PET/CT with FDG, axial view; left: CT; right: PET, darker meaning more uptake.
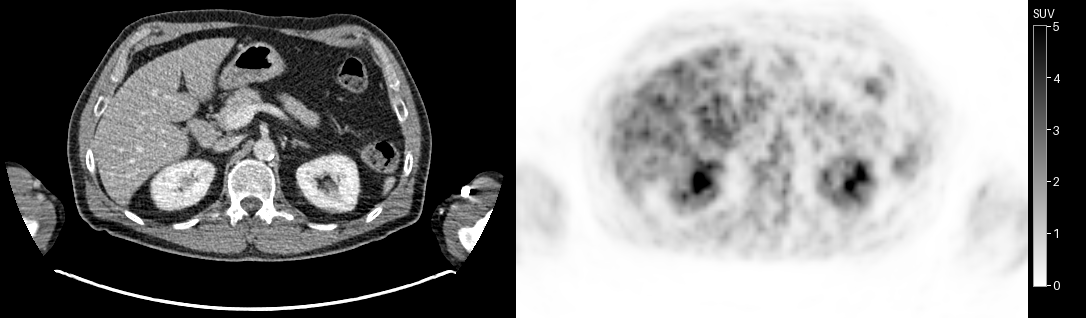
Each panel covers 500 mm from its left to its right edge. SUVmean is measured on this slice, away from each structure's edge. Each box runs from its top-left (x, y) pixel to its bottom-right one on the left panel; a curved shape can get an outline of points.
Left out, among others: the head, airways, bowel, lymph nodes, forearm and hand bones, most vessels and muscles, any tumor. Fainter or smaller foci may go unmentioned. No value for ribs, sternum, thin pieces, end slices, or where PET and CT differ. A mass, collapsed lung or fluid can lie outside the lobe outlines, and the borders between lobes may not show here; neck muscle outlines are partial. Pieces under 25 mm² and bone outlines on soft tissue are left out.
Abdomen.
[{"structure": "left adrenal", "location": "(292, 139) to (308, 146)"}, {"structure": "left kidney", "location": "(295, 155) to (359, 212)", "uptake": "mean SUV 2.8"}, {"structure": "right kidney", "location": "(151, 159) to (214, 209)", "uptake": "mean SUV 3.1"}, {"structure": "liver", "location": "(94, 38) to (234, 205)", "uptake": "mean SUV 2.1"}, {"structure": "pancreas", "location": "(217, 87) to (260, 129)", "uptake": "mean SUV 2.2"}, {"structure": "spleen", "location": "(383, 176) to (394, 192)"}, {"structure": "stomach with its contents", "location": "(218, 42) to (283, 89)", "uptake": "mean SUV 1.2"}, {"structure": "aorta", "location": "(254, 138) to (274, 158)", "uptake": "mean SUV 2.0"}, {"structure": "IVC", "location": "(214, 136) to (239, 151)", "uptake": "mean SUV 1.5"}, {"structure": "portal or splenic vein", "location": "(226, 104) to (287, 128)", "uptake": "mean SUV 1.7"}, {"structure": "left paraspinal muscles", "location": "(257, 219) to (322, 251)", "uptake": "mean SUV 0.7"}, {"structure": "right paraspinal muscles", "location": "(178, 221) to (247, 249)", "uptake": "mean SUV 1.0"}, {"structure": "left humerus", "location": "(459, 215) to (488, 249)", "uptake": "mean SUV 0.5"}, {"structure": "right humerus", "location": "(27, 220) to (36, 230)"}, {"structure": "vertebra", "location": "(226, 159) to (293, 223)", "uptake": "mean SUV 1.7"}, {"structure": "right ribs", "location": "(95, 96) to (105, 114) and (86, 149) to (93, 169) and (124, 210) to (142, 223) and (174, 219) to (197, 228)"}, {"structure": "left ribs", "location": "(394, 101) to (407, 120) and (405, 152) to (411, 174) and (368, 207) to (380, 220) and (309, 224) to (336, 229)"}]
On PET there is increased uptake at (328, 164) to (351, 193), in or next to the left kidney (peak above the display maximum of SUV 5). Increased uptake in or close to the right kidney lies at (176, 170) to (195, 193) and (189, 165) to (195, 168); highest among them: peak above the display maximum of SUV 5.